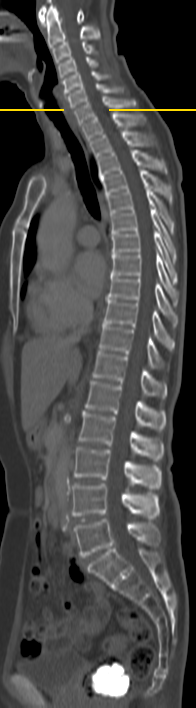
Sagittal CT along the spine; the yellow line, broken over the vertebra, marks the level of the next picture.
The slice is at C7.
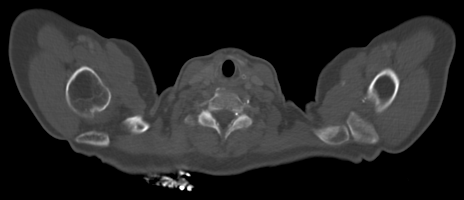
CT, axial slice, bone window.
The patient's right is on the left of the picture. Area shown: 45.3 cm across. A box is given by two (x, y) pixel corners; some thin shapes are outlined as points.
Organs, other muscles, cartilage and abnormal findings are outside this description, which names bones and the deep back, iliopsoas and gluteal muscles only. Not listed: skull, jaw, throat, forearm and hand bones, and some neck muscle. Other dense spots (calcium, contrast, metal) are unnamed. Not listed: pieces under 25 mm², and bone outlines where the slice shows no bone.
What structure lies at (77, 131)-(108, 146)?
Right scapula.
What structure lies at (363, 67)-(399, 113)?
Left humerus.
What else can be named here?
Left scapula: (347, 112)-(377, 143)
Part of T1: (185, 115)-(203, 125)
Right clavicle: (122, 115)-(149, 133)
Left deep back muscles (part): (228, 130)-(254, 152)
Right humerus: (65, 65)-(110, 118)
C7 vertebra: (195, 93)-(258, 137)
Right deep back muscles (part): (188, 127)-(215, 151)
Left clavicle: (314, 126)-(348, 143)